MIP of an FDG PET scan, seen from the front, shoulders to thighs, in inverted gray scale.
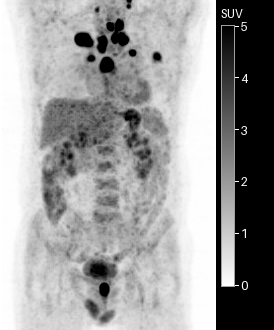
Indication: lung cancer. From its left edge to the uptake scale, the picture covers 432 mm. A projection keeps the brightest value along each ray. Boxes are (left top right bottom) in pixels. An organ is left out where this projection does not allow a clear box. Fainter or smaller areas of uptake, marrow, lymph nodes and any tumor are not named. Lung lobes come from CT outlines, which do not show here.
| Structure | Location | Uptake |
|---|---|---|
| heart | (84 61 154 111) | peak SUV 3.8 in this picture |
| liver | (37 98 132 153) | projected value about SUV 2.7 |
| spleen | (132 104 169 138) | projected value about SUV 2.1 |
| right kidney | (53 124 91 185) | peak over SUV 5, where the scale ends |
| left kidney | (120 125 158 186) | peak SUV 4.7 in this picture |
| urinary bladder | (83 259 117 282) | peak over SUV 5, where the scale ends |
An area of increased uptake lies in the chest, near the midline, covering (105 17 129 48); peak over SUV 5, where the scale ends. A focus of increased uptake lies in the chest, near the midline, at (98 56 117 75); peak over SUV 5, where the scale ends. There is a focus of increased uptake in the right lung field, in or next to the right upper lobe (peak over SUV 5, where the scale ends), at (74 32 94 48). There is a focus of increased uptake in the chest, left of the midline (peak over SUV 5, where the scale ends), at (128 49 137 57). There is a focus of increased uptake in the chest, right of the midline (peak over SUV 5, where the scale ends), at (95 34 108 53). A focus of increased uptake lies over the pulmonary artery, at (85 52 96 62); peak over SUV 5, where the scale ends.
Further increased uptake at (98 282 109 297) (peak over SUV 5, where the scale ends) lies outside the named organs, though on this projection it may overlap them.